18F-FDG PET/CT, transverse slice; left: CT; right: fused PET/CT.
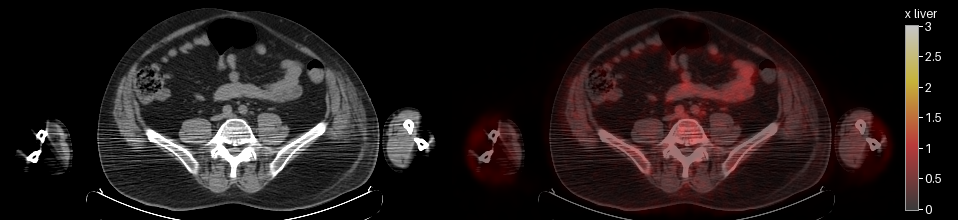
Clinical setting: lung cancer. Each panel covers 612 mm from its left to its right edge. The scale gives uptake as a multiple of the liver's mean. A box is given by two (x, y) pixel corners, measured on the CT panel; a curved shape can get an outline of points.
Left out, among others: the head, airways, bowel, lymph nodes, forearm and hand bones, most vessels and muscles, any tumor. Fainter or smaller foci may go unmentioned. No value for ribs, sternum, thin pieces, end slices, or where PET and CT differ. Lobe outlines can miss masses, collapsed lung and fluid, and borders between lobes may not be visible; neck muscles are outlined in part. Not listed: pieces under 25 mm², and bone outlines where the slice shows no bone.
Lower abdomen, at the iliac crests.
On this slice:
- Left common iliac artery: (238, 105)-(247, 113)
- Right common iliac artery: (223, 105)-(231, 113)
- Left common iliac vein: (224, 113)-(234, 118)
- Right common iliac vein: (212, 114)-(222, 120)
- Left deep back muscles: (239, 164)-(267, 191); mean uptake 0.3 times the liver's
- Right deep back muscles: (199, 158)-(229, 190); mean uptake 0.3 times the liver's
- Right gluteus medius: (165, 151)-(176, 159)
- Left psoas: (257, 113)-(286, 142); mean uptake 0.3 times the liver's
- Right psoas: (180, 119)-(211, 142); mean uptake 0.3 times the liver's
- Left ilium: outline (322, 122) (325, 123) (324, 131) (295, 151) (273, 176) (270, 165) (277, 154); mean uptake 0.4 times the liver's
- Right ilium: outline (147, 129) (189, 152) (197, 163) (196, 172) (188, 170) (176, 155) (151, 141) (146, 132); mean uptake 0.5 times the liver's
- Vertebra: (207, 119)-(255, 177); mean uptake 0.7 times the liver's